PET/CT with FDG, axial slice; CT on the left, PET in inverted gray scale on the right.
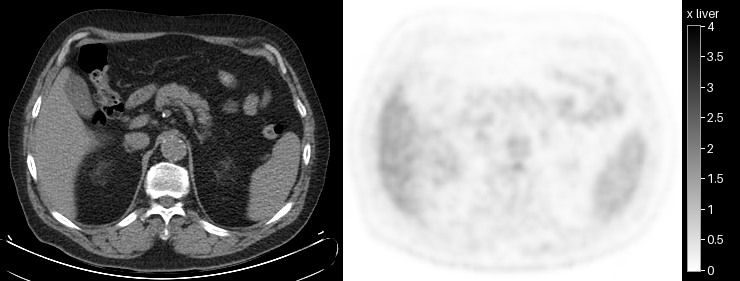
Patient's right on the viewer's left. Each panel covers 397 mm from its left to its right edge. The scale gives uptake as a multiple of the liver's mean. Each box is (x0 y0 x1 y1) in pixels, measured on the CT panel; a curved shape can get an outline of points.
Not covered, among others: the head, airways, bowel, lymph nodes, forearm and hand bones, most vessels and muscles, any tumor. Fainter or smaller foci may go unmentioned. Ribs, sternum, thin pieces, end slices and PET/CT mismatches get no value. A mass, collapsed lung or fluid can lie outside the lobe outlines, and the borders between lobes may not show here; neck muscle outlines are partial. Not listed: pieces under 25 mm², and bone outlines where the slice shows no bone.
The slice passes through the abdomen.
Left adrenal gland at (195 129 205 142). The right adrenal gland is at (122 142 134 153). The gallbladder is at (64 74 94 117), mean uptake 0.3 times the liver's. Liver (35 67 99 218): here 1.1 times the whole liver's mean. Pancreas, (155 83 212 126), mean uptake 0.5 times the liver's. The spleen is at (246 132 299 221), mean uptake 0.8 times the liver's. Stomach at (160 55 184 76) and (141 85 154 96). The aorta is at (160 136 185 160), mean uptake 0.8 times the liver's. Inferior vena cava, (124 133 149 148), mean uptake 0.6 times the liver's. The portal and splenic vein is at (130 115 147 127) and (183 105 194 123). The left deep back muscles are at (171 218 226 254), mean uptake 0.3 times the liver's. Right deep back muscles (98 218 160 253): mean uptake 0.3 times the liver's. The vertebrae (parts of two levels) are at (148 163 187 184) and (147 189 180 197) and (142 205 183 223). Right ribs: (32 97 40 117) and (27 155 35 178) and (52 212 77 228) and (117 214 135 226). Left ribs: (297 100 305 115) and (304 145 309 163) and (267 203 291 223) and (203 222 227 235).